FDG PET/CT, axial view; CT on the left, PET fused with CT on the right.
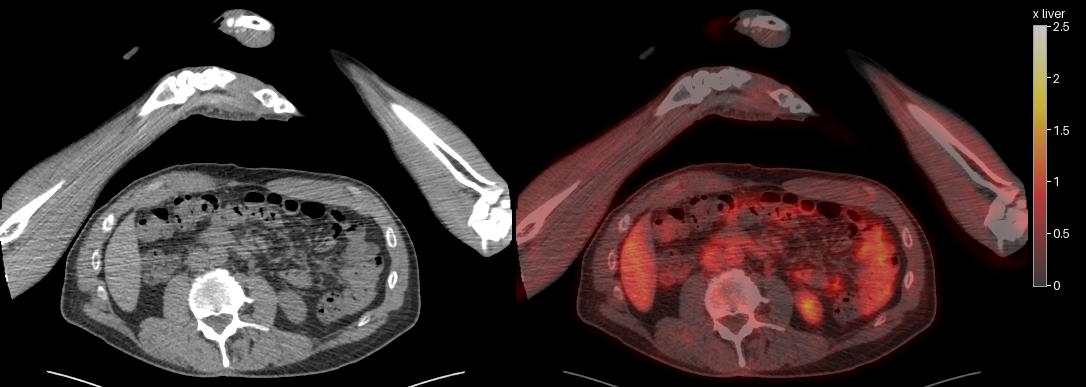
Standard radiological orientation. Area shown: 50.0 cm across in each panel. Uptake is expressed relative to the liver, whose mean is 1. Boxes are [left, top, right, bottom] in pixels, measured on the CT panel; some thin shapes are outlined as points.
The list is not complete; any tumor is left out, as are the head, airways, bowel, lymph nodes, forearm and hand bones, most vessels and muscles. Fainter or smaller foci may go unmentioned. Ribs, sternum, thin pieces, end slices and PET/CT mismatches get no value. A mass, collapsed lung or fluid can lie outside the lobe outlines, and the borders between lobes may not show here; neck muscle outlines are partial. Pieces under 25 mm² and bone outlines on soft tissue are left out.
Abdomen.
| Structure | Location | Uptake |
|---|---|---|
| left kidney | [279, 291, 307, 325] | about 1.1 x liver |
| liver | [104, 214, 142, 311] | mean uptake on this slice 0.9 times the whole liver's mean |
| aorta | [209, 246, 228, 264] | about 0.8 x liver |
| IVC | [187, 249, 208, 268] | about 0.8 x liver |
| left paraspinal muscles | [231, 332, 305, 368] | about 0.2 x liver |
| right paraspinal muscles | [144, 337, 220, 369] | about 0.3 x liver |
| left psoas muscle | [248, 277, 274, 322] | about 0.2 x liver |
| right psoas muscle | [164, 277, 188, 328] | about 0.2 x liver |
| left humerus | [472, 199, 511, 248] | about 0.1 x liver |
| vertebra | outline 217,270 225,270 245,299 237,307 237,319 241,323 267,327 237,326 234,333 223,341 227,365 223,362 220,343 204,336 203,330 198,328 198,321 220,335 231,325 234,315 220,313 197,317 189,305 192,286 204,275 | about 0.5 x liver |
| right ribs | [103, 215, 111, 229] and [92, 252, 99, 268] and [98, 287, 105, 299] | - |
| left ribs | [386, 229, 396, 246] and [389, 272, 396, 288] and [358, 318, 368, 325] | - |